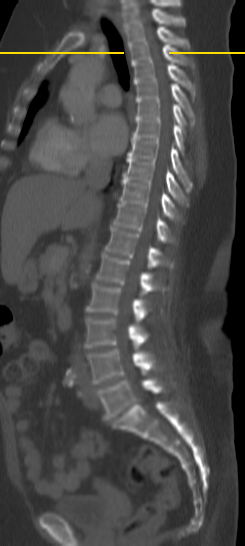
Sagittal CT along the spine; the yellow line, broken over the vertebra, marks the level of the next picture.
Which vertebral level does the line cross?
Level: T3.
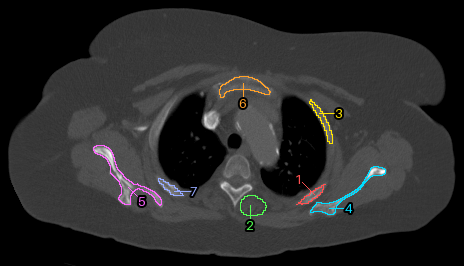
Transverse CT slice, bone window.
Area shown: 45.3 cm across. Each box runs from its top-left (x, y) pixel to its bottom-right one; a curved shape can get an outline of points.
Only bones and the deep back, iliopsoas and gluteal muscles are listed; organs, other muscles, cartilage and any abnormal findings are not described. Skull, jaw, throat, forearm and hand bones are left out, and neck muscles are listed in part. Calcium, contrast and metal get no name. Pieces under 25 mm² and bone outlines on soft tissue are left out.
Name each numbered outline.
1: left 3rd rib
2: left deep back muscles
3: left 2nd rib
4: left scapula
5: right scapula
6: sternum
7: right 3rd rib
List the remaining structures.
T3 vertebra: (224, 154) to (249, 178) and (221, 182) to (251, 204)
Right 2nd rib: outline (169, 102) (171, 102) (171, 106) (158, 130) (157, 140) (150, 147) (149, 136) (153, 124)
Right deep back muscles: (201, 191) to (229, 212)